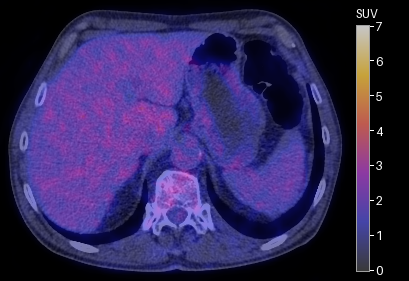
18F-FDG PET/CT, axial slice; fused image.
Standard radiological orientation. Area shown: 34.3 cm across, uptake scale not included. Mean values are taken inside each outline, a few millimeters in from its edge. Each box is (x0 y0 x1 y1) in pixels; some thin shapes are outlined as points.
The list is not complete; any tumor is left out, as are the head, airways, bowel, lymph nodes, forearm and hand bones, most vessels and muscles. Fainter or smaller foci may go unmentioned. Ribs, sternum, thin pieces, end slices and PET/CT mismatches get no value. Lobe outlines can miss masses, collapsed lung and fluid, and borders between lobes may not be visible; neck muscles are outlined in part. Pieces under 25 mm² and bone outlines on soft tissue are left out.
Lower chest and upper abdomen.
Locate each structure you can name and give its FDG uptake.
Outlined structures:
- Right adrenal gland: (130 161 137 176)
- Liver: (27 32 208 233); SUVmean 2.1
- Left lower lobe: outline 312,100 319,117 323,165 311,203 303,216 282,233 256,237 239,231 219,213 209,189 227,211 246,223 272,226 286,217 304,199 312,180 316,150
- Right lower lobe: outline 144,189 146,202 142,220 126,236 108,242 87,243 72,239 53,227 73,235 117,231 138,210 143,202
- Spleen: (223 131 305 214); SUVmean 1.8, similar to the liver
- Stomach: (184 32 265 166); SUVmean 1.2, below the liver
- Aorta: (170 141 200 168); SUVmean 1.8, similar to the liver
- Inferior vena cava: (136 132 157 151); SUVmean 1.9, similar to the liver
- Left deep back muscles: (183 234 246 260); SUVmean 0.9
- Right deep back muscles: (110 234 171 259); SUVmean 0.9
- Vertebra: (152 171 206 234); SUVmean 2.1
- Right ribs: (35 81 46 105) and (19 131 26 148) and (24 183 35 210) and (142 204 154 229) and (69 240 97 251)
- Left ribs: (310 83 320 102) and (323 126 328 143) and (315 178 325 203) and (200 204 214 228) and (261 235 286 248)